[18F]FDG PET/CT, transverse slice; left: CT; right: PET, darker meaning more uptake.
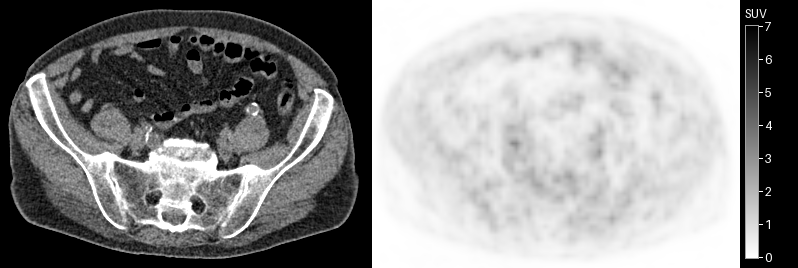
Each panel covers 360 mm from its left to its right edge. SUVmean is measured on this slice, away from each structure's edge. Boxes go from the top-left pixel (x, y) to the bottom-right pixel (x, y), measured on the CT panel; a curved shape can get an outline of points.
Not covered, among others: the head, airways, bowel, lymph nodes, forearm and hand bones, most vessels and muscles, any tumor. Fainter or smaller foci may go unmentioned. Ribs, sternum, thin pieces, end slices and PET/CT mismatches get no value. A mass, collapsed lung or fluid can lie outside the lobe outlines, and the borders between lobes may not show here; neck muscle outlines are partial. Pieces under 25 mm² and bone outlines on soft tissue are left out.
The slice passes through the pelvis.
| Structure | Location | Uptake |
|---|---|---|
| left iliac artery | (246, 103) to (259, 115) | - |
| right iliac artery | (134, 122) to (151, 136) | - |
| left iliac vein | (217, 139) to (233, 159) | mean SUV 2.1 |
| right iliac vein | (129, 134) to (145, 149) | - |
| left paraspinal muscles | (183, 233) to (204, 244) | - |
| right paraspinal muscles | (135, 225) to (168, 243) | mean SUV 0.7 |
| left gluteus maximus | outline (305, 202) (310, 202) (311, 209) (301, 218) (250, 241) (243, 241) (243, 237) (265, 217) | mean SUV 0.7 |
| right gluteus maximus | outline (45, 183) (97, 214) (110, 232) (95, 232) (55, 206) (43, 190) | mean SUV 0.5 |
| left gluteus medius | outline (335, 125) (341, 125) (344, 130) (345, 149) (330, 178) (278, 209) (263, 212) (263, 204) (275, 185) (307, 165) (323, 149) | mean SUV 0.9 |
| right gluteus medius | outline (18, 120) (30, 123) (84, 176) (90, 188) (87, 199) (69, 195) (35, 166) (18, 138) (15, 127) | mean SUV 0.8 |
| right gluteus minimus | (28, 114) to (53, 142) | - |
| left iliopsoas muscle | (231, 103) to (310, 166) | mean SUV 0.8 |
| right iliopsoas muscle | (55, 99) to (130, 152) | mean SUV 0.8 |
| left iliac bone | outline (316, 89) (323, 89) (334, 101) (320, 141) (271, 185) (245, 229) (232, 237) (222, 237) (222, 222) (229, 215) (230, 205) (238, 201) (244, 191) (247, 167) (254, 165) (262, 170) (271, 169) (289, 155) (309, 120) | mean SUV 1.1 |
| right iliac bone | outline (37, 73) (45, 75) (49, 98) (69, 138) (90, 155) (111, 155) (108, 158) (109, 175) (122, 201) (123, 229) (113, 226) (104, 217) (81, 165) (44, 131) (38, 121) (26, 85) (30, 76) | mean SUV 1.1 |
| sacrum | (109, 153) to (246, 232) | mean SUV 1.4 |
| vertebra | (166, 139) to (188, 144) | - |